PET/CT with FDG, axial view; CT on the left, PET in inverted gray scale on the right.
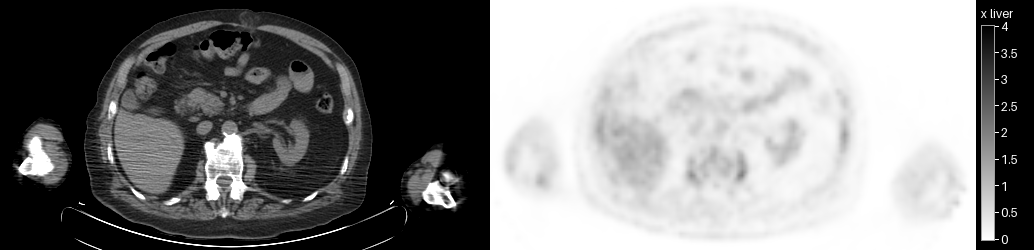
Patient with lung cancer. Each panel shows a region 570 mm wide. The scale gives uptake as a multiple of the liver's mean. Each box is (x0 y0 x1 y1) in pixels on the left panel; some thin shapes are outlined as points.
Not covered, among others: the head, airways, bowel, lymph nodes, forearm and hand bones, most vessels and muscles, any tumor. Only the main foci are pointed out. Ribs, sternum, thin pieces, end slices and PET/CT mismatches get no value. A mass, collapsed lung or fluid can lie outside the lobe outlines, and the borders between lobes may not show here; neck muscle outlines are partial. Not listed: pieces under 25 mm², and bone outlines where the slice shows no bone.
The slice passes through the abdomen.
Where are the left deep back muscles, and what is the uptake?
At (231 195 276 219); mean uptake 0.3 times the liver's.
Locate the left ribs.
At (347 111 351 122) and (342 158 347 172) and (305 192 317 201) and (282 200 290 202).
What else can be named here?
Vertebrae (parts of two levels): (205 140 251 199) and (212 191 218 198) and (231 191 235 197); mean uptake 0.9 times the liver's
Liver: (114 109 183 193); mean uptake on this slice 1.0 times the whole liver's mean
Right humerus: outline 29,142 34,146 40,146 52,163 52,168 46,173 44,173 44,166 40,158 30,154
Right ribs: (108 102 114 117) and (108 146 112 162) and (131 188 143 199) and (165 198 179 204)
Right deep back muscles: (168 199 217 219); mean uptake 0.4 times the liver's
Aorta: (222 120 237 135)
Pancreas: (190 92 222 114); mean uptake 0.7 times the liver's
Left psoas: (247 160 253 177)
Left kidney: (273 120 308 165); mean uptake 0.9 times the liver's
Right psoas: (196 165 202 180)
Gallbladder: (122 100 132 108)
Inferior vena cava: (196 120 212 133)